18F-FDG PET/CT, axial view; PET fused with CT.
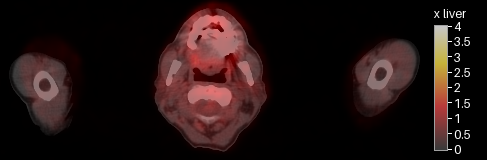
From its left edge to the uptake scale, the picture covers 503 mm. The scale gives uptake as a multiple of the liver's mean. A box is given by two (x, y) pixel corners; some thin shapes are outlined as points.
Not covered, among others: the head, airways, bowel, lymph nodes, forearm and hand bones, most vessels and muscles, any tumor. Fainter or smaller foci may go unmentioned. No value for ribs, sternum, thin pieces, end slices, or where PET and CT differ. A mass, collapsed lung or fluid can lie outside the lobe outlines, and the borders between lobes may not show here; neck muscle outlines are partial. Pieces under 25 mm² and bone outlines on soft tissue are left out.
Level of the upper cervical spine.
Anatomy and uptake:
Left humerus: (368, 59)-(392, 88); about 0.3 x liver
Right humerus: (34, 70)-(57, 99); about 0.3 x liver
Cervical vertebrae (parts of two levels): (194, 85)-(229, 104) and (188, 90)-(195, 102) and (224, 97)-(230, 104) and (200, 116)-(215, 121); about 1.1 x liver
A focus of increased uptake lies at the level of the upper neck, right of the midline, in front of the spine, at (192, 56)-(198, 63); up to 1.5 x liver.